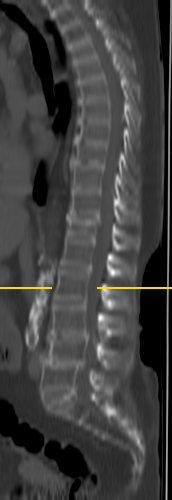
The yellow line on this side view shows where the following axial slice lies.
The line runs through the body of L2.
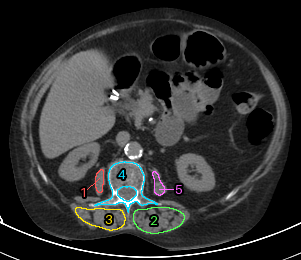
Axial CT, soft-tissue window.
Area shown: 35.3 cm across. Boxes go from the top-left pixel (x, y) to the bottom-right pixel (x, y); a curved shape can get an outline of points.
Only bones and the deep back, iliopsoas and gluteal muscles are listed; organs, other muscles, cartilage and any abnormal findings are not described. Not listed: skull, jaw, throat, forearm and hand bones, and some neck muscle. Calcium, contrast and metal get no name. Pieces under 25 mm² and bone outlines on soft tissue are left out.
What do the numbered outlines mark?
1: right psoas muscle
2: left paraspinal muscles
3: right paraspinal muscles
4: L2
5: left psoas muscle
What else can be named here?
Left rib 11: (227, 189) to (237, 198)
Right rib 11: (38, 167) to (45, 180)